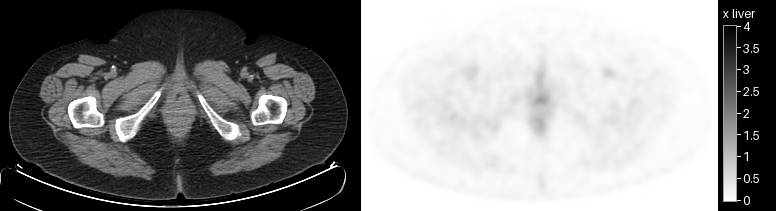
18F-FDG PET/CT, axial view; left: CT; right: PET, darker meaning more uptake.
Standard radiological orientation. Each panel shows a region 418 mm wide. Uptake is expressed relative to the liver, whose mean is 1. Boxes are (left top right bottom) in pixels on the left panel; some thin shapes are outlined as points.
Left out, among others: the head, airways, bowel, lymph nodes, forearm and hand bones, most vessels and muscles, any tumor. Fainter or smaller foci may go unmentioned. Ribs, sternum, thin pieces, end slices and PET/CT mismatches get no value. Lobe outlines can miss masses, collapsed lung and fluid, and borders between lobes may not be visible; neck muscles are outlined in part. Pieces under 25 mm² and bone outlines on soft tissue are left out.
The slice passes through the pelvis.
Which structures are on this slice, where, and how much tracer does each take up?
Left gluteus maximus, (214 134 289 174), about 0.3 x liver. Right gluteus maximus (62 134 150 176): about 0.3 x liver. The right iliopsoas muscle is at (88 88 94 95). Left ischiopubic ramus and ischium, outline 197,94 203,97 219,117 236,125 239,135 233,139 223,137 211,122, about 0.3 x liver. Right ischiopubic ramus and ischium outline 159,90 159,96 139,122 134,135 125,141 120,140 116,121 136,114: about 0.4 x liver. The left femur is at (252 95 286 124), about 0.4 x liver. Right femur (68 96 103 127): about 0.5 x liver.